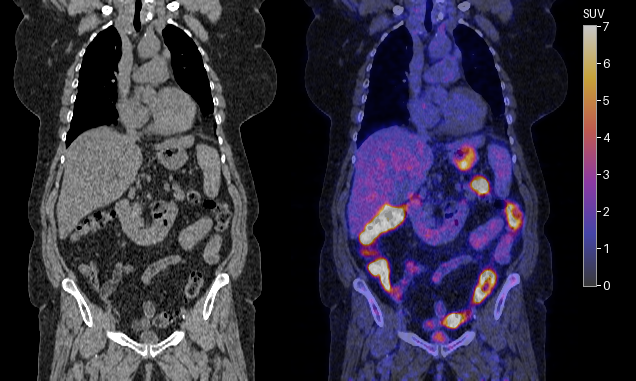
18F-FDG PET/CT, coronal slice; left: CT; right: fused PET/CT.
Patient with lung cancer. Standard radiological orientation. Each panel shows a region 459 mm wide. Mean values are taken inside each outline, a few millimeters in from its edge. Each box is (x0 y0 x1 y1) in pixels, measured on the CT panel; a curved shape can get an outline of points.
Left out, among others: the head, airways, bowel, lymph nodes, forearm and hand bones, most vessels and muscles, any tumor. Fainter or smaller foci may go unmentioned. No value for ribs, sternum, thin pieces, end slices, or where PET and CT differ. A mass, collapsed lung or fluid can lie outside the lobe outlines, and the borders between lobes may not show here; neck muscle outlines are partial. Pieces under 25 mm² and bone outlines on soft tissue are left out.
The plane lies in the middle of the trunk.
Bladder, (140 330 157 342), SUV up to 4.4 here. The liver is at (56 126 141 237) and (154 137 192 149), mean SUV 2.0. The lower lobe of the left lung is at (202 107 212 113). Lower lobe of the right lung, (65 111 114 145), mean SUV 0.4. Middle lobe of the right lung, (73 88 117 119), mean SUV 0.3. Upper lobe of the left lung (162 24 212 108): mean SUV 0.3. Upper lobe of the right lung, (78 26 120 93), mean SUV 0.3. The pancreas is at (130 203 141 224) and (172 184 183 200). The spleen is at (196 145 219 196), mean SUV 1.8. Stomach with its contents (156 146 186 170): mean SUV 4.0; within 1 cm of its outline or inside it: peak above the display maximum of SUV 7. Left lobe of the thyroid: (140 9 143 20). The right lobe of the thyroid is at (126 0 133 22), mean SUV 1.4. Heart muscle, outline 164,86 182,88 193,99 196,113 190,129 182,132 172,132 171,134 160,132 156,129 152,109 162,123 170,128 185,126 191,115 191,105 180,93 175,91 158,93 160,88, mean SUV 0.7. Right atrium (117 96 148 129): mean SUV 1.3. Left ventricle (149 92 190 127): mean SUV 1.1. The right ventricle is at (150 126 157 130). Aorta, (138 36 159 57) and (139 86 150 98), mean SUV 1.3. The left iliac artery is at (181 308 186 318). The right iliac artery is at (107 304 110 316). Left external iliac or femoral vein at (180 321 185 329). Right external iliac or femoral vein: (109 315 114 329). IVC: (126 128 138 142). Portal or splenic vein at (163 182 169 190). Pulmonary artery (132 56 165 82): mean SUV 1.3. Left gluteus medius at (220 289 230 318). Right gluteus medius: (62 304 69 320). Left gluteus minimus, (213 293 223 320), mean SUV 0.6. Right gluteus minimus, (67 293 80 324), mean SUV 0.7. Left iliopsoas muscle (186 283 214 350): mean SUV 0.6. Right iliopsoas muscle, (79 297 108 357), mean SUV 0.8. The left iliac bone is at outline 222,272 227,274 228,281 216,289 211,309 205,320 203,318 203,304 217,274, mean SUV 1.8. The left pubis is at outline 175,330 183,332 181,339 175,344 169,344 155,356 151,356 150,345 162,342, mean SUV 1.6. Right iliac bone outline 64,278 72,280 84,300 90,313 91,326 84,322 78,300 70,292 64,290 62,286: mean SUV 1.6. Right pelvic bone outline 107,332 122,332 133,342 145,345 146,352 144,356 127,344 114,341 107,335: mean SUV 1.7. Left clavicle: (167 2 177 10). Right clavicle: (102 6 111 14). Right ribs at (103 21 111 29) and (90 34 95 40) and (79 49 84 55) and (76 64 80 70) and (72 79 78 87) and (71 96 75 102) and (67 111 72 119) and (62 131 66 140) and (60 156 63 160). The left ribs are at (168 19 176 25) and (184 30 190 37) and (198 47 202 53) and (203 64 207 70) and (209 83 213 89) and (213 98 216 104) and (216 114 219 123) and (219 137 221 144) and (222 154 224 160).
There is increased uptake outside the named organs at (181 268 204 303), (76 257 100 292) and (214 203 229 230) (highest among them: peak above the display maximum of SUV 7). Uptake is also increased at (68 203 114 245), (150 313 174 327) and (179 176 197 194) (highest among them: peak above the display maximum of SUV 7).